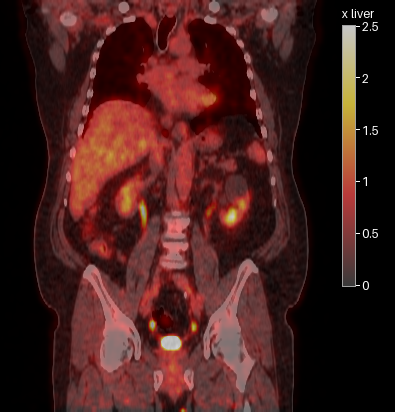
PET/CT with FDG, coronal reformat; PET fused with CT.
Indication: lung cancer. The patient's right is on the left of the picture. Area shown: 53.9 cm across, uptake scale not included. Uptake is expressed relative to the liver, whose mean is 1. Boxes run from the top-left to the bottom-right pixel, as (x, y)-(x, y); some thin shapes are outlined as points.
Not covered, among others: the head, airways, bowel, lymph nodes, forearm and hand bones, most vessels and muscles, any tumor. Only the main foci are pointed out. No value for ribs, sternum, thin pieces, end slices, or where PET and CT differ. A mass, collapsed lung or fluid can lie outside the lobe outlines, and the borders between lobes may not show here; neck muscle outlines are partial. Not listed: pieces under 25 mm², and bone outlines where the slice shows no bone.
The plane lies in the middle of the trunk.
[{"structure": "left adrenal gland", "location": "(198, 159)-(206, 171)"}, {"structure": "urinary bladder", "location": "(158, 337)-(182, 352)", "uptake": "peak above 2.5 times the liver's mean, the top of the scale"}, {"structure": "left kidney", "location": "(220, 178)-(249, 227)"}, {"structure": "right kidney", "location": "(115, 178)-(138, 217)", "uptake": "mean uptake 1.2 times the liver's"}, {"structure": "liver", "location": "(69, 100)-(156, 221) and (163, 140)-(167, 146)", "uptake": "here 1.1 times the whole liver's mean"}, {"structure": "left lower lobe", "location": "outline (232, 91) (249, 91) (250, 99) (254, 103) (255, 118) (260, 128) (261, 136) (253, 122) (250, 121) (250, 115) (246, 111) (239, 111) (238, 108) (229, 108) (223, 114) (218, 114) (213, 124) (207, 124) (206, 127) (196, 133) (192, 127) (194, 119) (201, 119) (207, 109) (215, 105) (217, 97) (224, 97) (225, 94) (231, 94)", "uptake": "mean uptake 0.4 times the liver's"}, {"structure": "right lower lobe", "location": "outline (97, 81) (101, 81) (102, 84) (112, 84) (113, 87) (126, 87) (127, 91) (148, 91) (148, 96) (143, 105) (140, 105) (139, 102) (134, 102) (133, 99) (104, 99) (103, 102) (98, 102) (95, 108) (91, 109) (88, 118) (94, 93) (93, 87)", "uptake": "mean uptake 0.4 times the liver's"}, {"structure": "right middle lobe", "location": "(94, 75)-(145, 90)", "uptake": "mean uptake 0.3 times the liver's"}, {"structure": "left upper lobe", "location": "(188, 19)-(250, 96)", "uptake": "mean uptake 0.3 times the liver's"}, {"structure": "right upper lobe", "location": "(96, 19)-(152, 77)", "uptake": "mean uptake 0.3 times the liver's"}, {"structure": "pancreas", "location": "(214, 159)-(236, 171)", "uptake": "mean uptake 0.6 times the liver's"}, {"structure": "spleen", "location": "(247, 140)-(264, 161)", "uptake": "mean uptake 0.8 times the liver's"}, {"structure": "stomach", "location": "(193, 131)-(221, 152)", "uptake": "mean uptake 0.6 times the liver's"}, {"structure": "myocardium", "location": "(200, 94)-(212, 105)"}, {"structure": "left atrium", "location": "(157, 78)-(200, 111)", "uptake": "mean uptake 0.9 times the liver's"}, {"structure": "aorta", "location": "(175, 150)-(191, 199) and (168, 37)-(190, 55)", "uptake": "mean uptake 0.8 times the liver's"}, {"structure": "left iliac artery", "location": "(197, 293)-(202, 308)"}, {"structure": "right iliac artery", "location": "(139, 290)-(147, 311)"}, {"structure": "left iliac vein", "location": "outline (174, 272) (175, 275) (184, 275) (188, 281) (189, 289) (196, 300) (200, 312) (199, 317) (193, 314) (189, 293) (185, 289) (179, 289) (174, 283) (172, 277)", "uptake": "mean uptake 0.7 times the liver's"}, {"structure": "right iliac vein", "location": "outline (157, 265) (159, 268) (157, 286) (150, 300) (150, 308) (144, 317) (143, 312) (148, 302) (151, 281)"}, {"structure": "inferior vena cava", "location": "(149, 137)-(163, 180) and (160, 109)-(172, 127)"}, {"structure": "portal and splenic vein", "location": "(208, 159)-(215, 161)"}, {"structure": "pulmonary artery", "location": "(146, 59)-(197, 80)", "uptake": "mean uptake 0.8 times the liver's"}, {"structure": "left gluteus medius", "location": "(248, 275)-(268, 345)", "uptake": "mean uptake 0.3 times the liver's"}, {"structure": "right gluteus medius", "location": "(71, 281)-(91, 355)", "uptake": "mean uptake 0.4 times the liver's"}, {"structure": "left gluteus minimus", "location": "(238, 290)-(254, 345)", "uptake": "mean uptake 0.3 times the liver's"}, {"structure": "right gluteus minimus", "location": "(91, 290)-(103, 342)", "uptake": "mean uptake 0.5 times the liver's"}, {"structure": "left iliopsoas", "location": "(192, 231)-(236, 314)", "uptake": "mean uptake 0.3 times the liver's"}, {"structure": "right iliopsoas", "location": "outline (151, 218) (156, 218) (157, 222) (156, 246) (144, 289) (139, 297) (133, 317) (126, 317) (105, 289) (103, 275) (106, 275) (114, 286) (120, 287) (121, 290) (127, 286) (129, 259) (137, 243) (145, 233) and (107, 375)-(114, 389)", "uptake": "mean uptake 0.4 times the liver's"}, {"structure": "left ilium and acetabulum", "location": "outline (245, 259) (250, 259) (257, 271) (250, 272) (238, 293) (235, 312) (235, 317) (238, 321) (238, 333) (223, 333) (219, 339) (211, 339) (209, 355) (208, 358) (205, 358) (204, 334) (210, 318) (228, 299) (229, 293) (236, 283) (240, 265)", "uptake": "mean uptake 0.4 times the liver's"}, {"structure": "left pubic bone", "location": "(183, 368)-(192, 389)"}, {"structure": "right ilium and acetabulum", "location": "outline (86, 268) (97, 268) (102, 286) (108, 296) (121, 314) (132, 321) (140, 343) (140, 355) (138, 358) (135, 358) (134, 346) (130, 345) (129, 342) (125, 342) (124, 339) (105, 339) (103, 331) (106, 318) (103, 306) (91, 281) (87, 277) (83, 277)", "uptake": "mean uptake 0.5 times the liver's"}, {"structure": "right pubic bone", "location": "(154, 371)-(162, 389)"}, {"structure": "left clavicle", "location": "(210, 3)-(218, 11)"}, {"structure": "right clavicle", "location": "(119, 3)-(127, 11)"}, {"structure": "left femur", "location": "(212, 331)-(252, 392) and (244, 400)-(249, 411)", "uptake": "mean uptake 0.2 times the liver's"}, {"structure": "right femur", "location": "(100, 334)-(132, 370)", "uptake": "mean uptake 0.2 times the liver's"}, {"structure": "left humerus", "location": "(262, 6)-(276, 21)"}, {"structure": "right humerus", "location": "(61, 12)-(75, 27)"}, {"structure": "vertebrae (parts of four levels)", "location": "(174, 212)-(179, 214) and (165, 218)-(187, 236) and (163, 243)-(186, 258) and (163, 262)-(179, 267)"}, {"structure": "right ribs", "location": "(124, 16)-(133, 21) and (106, 28)-(114, 33) and (98, 41)-(102, 46) and (93, 53)-(97, 61) and (91, 69)-(95, 77) and (87, 91)-(92, 96) and (83, 106)-(88, 114) and (78, 125)-(83, 136) and (70, 147)-(74, 158) and (67, 172)-(69, 180) and (64, 200)-(66, 205)"}, {"structure": "left ribs", "location": "(205, 16)-(215, 24) and (227, 28)-(234, 33) and (237, 41)-(243, 46) and (245, 53)-(249, 61) and (247, 72)-(251, 80) and (251, 91)-(255, 99) and (257, 109)-(261, 118) and (261, 128)-(266, 136) and (268, 150)-(271, 161) and (271, 178)-(274, 183)"}]
Increased uptake in or close to the left kidney lies at (228, 212)-(233, 221); peak above 2.5 times the liver's mean, the top of the scale. On PET there is increased uptake at (141, 206)-(144, 217), in or next to the right kidney (peak above 2.5 times the liver's mean, the top of the scale).
Further areas of uptake in the abdomen or pelvis: (151, 321)-(153, 327); peak above 2.5 times the liver's mean, the top of the scale.